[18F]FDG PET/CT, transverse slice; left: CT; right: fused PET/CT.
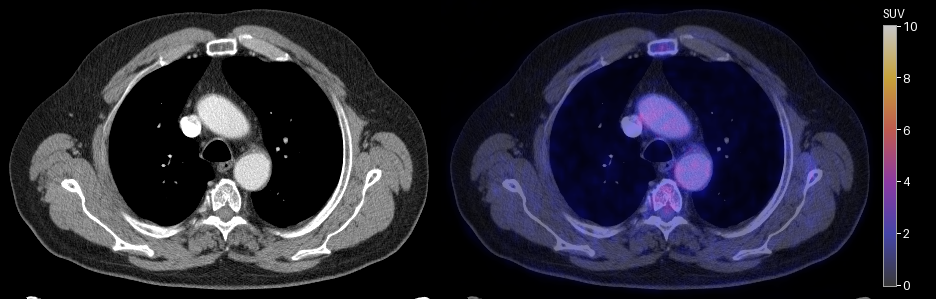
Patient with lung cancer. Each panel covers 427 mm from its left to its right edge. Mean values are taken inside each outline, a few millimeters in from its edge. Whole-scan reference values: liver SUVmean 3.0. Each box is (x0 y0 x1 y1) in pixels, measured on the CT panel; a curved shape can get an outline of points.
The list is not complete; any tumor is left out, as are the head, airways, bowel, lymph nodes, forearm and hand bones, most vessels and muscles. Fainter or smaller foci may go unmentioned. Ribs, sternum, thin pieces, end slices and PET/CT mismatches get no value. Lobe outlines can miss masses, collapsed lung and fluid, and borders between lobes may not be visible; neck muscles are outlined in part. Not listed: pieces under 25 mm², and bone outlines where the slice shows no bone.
Chest.
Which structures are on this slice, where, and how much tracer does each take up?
| Structure | Location | Uptake |
|---|---|---|
| left lower lobe | (251 177 333 226) | SUVmean 0.6, well below the liver |
| left upper lobe | (224 58 341 185) | SUVmean 0.6, well below the liver |
| right upper lobe | (110 58 213 225) | SUVmean 0.6, well below the liver |
| aorta | (197 95 249 137) and (233 152 270 189) | SUVmean 2.5, below the liver |
| left deep back muscles | (231 227 258 250) | SUVmean 0.8 |
| right deep back muscles | (188 227 221 253) | SUVmean 0.8 |
| left scapula | outline 373,169 380,170 379,178 366,189 356,214 328,239 326,246 329,251 294,258 301,250 321,246 330,234 352,216 362,199 366,176 | - |
| right scapula | outline 65,179 72,179 78,184 88,212 115,235 130,244 146,245 153,252 148,254 136,249 113,248 114,237 88,216 79,195 62,185 | - |
| sternum | (207 38 236 55) | - |
| vertebra | (211 180 240 211) and outline 208,217 216,217 224,223 232,220 233,217 240,217 246,223 234,225 227,232 225,239 224,234 213,223 196,225 | SUVmean 2.8 |
| right ribs | (108 65 156 119) and (201 201 207 210) and outline 125,215 139,223 164,229 178,224 176,226 181,230 170,236 151,236 137,230 | - |
| left rib | outline 338,103 350,137 350,169 343,193 329,214 312,230 290,237 276,234 274,232 295,232 306,226 321,213 338,188 344,162 | - |